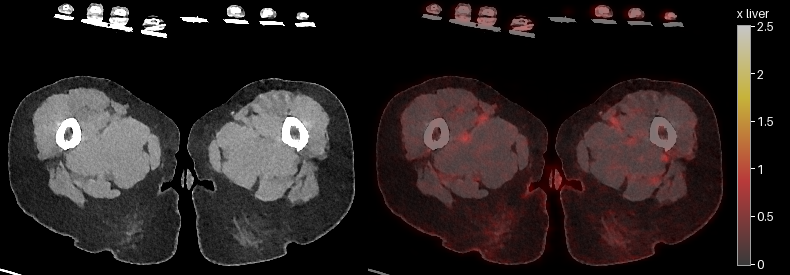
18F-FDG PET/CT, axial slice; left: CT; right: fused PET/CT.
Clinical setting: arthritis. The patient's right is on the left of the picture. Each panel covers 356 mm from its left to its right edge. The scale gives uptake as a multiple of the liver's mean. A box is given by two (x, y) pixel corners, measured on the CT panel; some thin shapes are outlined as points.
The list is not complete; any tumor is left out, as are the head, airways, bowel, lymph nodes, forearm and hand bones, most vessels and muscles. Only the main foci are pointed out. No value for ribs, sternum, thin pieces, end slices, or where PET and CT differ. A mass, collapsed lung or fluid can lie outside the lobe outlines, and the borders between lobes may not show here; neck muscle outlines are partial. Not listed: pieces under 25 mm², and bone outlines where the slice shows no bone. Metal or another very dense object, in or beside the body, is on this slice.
Upper thighs.
Outlined structures:
Left gluteus maximus: (296, 172)-(312, 197)
Left femur: (282, 116)-(308, 150); mean uptake 0.2 times the liver's
Right femur: (56, 117)-(81, 150); mean uptake 0.2 times the liver's